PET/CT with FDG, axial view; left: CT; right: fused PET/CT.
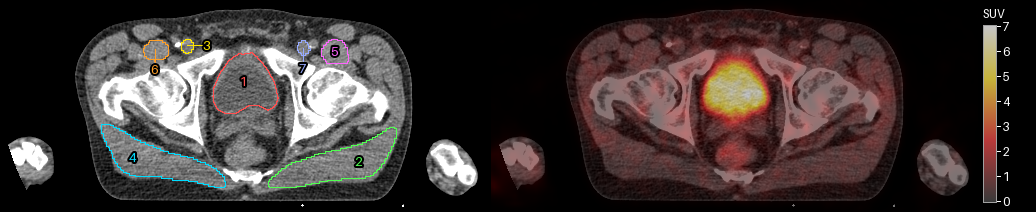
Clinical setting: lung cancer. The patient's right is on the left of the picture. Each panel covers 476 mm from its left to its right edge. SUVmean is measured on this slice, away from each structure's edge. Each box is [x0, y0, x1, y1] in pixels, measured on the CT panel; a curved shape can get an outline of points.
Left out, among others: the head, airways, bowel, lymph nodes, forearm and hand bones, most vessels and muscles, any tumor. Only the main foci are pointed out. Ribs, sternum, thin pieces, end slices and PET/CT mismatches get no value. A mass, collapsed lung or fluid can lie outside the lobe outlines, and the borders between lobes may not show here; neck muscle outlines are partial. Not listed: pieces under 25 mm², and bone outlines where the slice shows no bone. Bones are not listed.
Pelvis.
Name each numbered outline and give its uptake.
1: bladder, peak above the display maximum of SUV 7
2: left gluteus maximus, mean SUV 0.6
3: right femoral vein
4: right gluteus maximus, mean SUV 0.6
5: left iliopsoas muscle, mean SUV 0.7
6: right iliopsoas muscle, mean SUV 0.8
7: left femoral vein
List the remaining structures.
Left femoral artery: [309, 39, 317, 47]
Right femoral artery: [172, 37, 180, 46]
Left gluteus medius: [368, 125, 382, 133]